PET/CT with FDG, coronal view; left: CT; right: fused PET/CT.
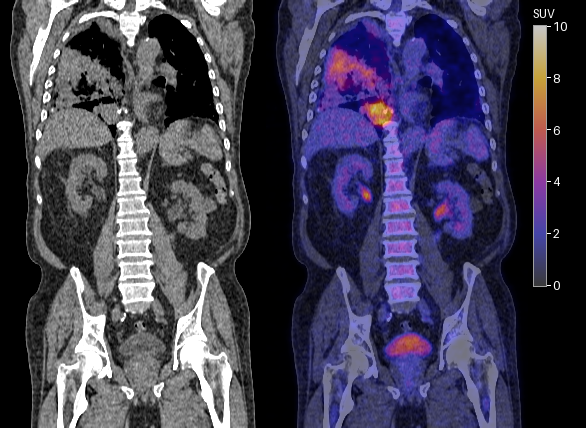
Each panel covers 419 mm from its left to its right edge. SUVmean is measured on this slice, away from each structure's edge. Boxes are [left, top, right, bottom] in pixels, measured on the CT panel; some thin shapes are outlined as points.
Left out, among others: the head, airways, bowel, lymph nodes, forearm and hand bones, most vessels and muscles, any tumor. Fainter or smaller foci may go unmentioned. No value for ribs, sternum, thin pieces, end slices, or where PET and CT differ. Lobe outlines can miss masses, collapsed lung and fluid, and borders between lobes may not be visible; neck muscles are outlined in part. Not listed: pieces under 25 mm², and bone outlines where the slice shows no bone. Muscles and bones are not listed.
The plane lies in the back part of the trunk.
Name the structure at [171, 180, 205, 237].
Left kidney, SUVmean about 2.4.
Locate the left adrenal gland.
At [161, 161, 165, 166].
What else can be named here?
Left atrium: [138, 98, 144, 104]
Portal and splenic vein: [185, 152, 189, 157]
Aorta: [136, 39, 159, 78] and [135, 128, 157, 155]; SUVmean about 2.1
Urinary bladder: [119, 338, 164, 354]; peak SUV 6.3 in this picture
Spleen: [158, 120, 221, 164]; SUVmean about 2.4
Right iliac vein: [115, 304, 119, 309]
Pulmonary artery: [157, 64, 172, 74]; SUVmean about 2.5
Right kidney: [65, 154, 106, 213]; SUVmean about 2.5
Left iliac vein: [152, 297, 164, 316]
Right upper lobe: [73, 23, 120, 59]; SUVmean about 2.0
Liver: [38, 109, 111, 157]; SUVmean about 2.3
Left upper lobe: [149, 15, 217, 115]; SUVmean about 1.3
Increased uptake in or close to the left kidney lies at [169, 205, 181, 217]; peak SUV 6.2 in this picture. Increased uptake in or close to the right kidney lies at [96, 188, 103, 200]; peak SUV 7.7 in this picture.
Focal uptake in the lower chest or upper abdomen, right of the midline, at [96, 94, 127, 127]: peak SUV 9.0 in this picture. An area of increased uptake lies in the chest, right of the midline, next to the right upper lobe, covering [59, 45, 115, 91]; peak SUV 6.7 in this picture. There is a focus of increased uptake in the spine (peak SUV 4.9 in this picture), at [127, 203, 140, 209].